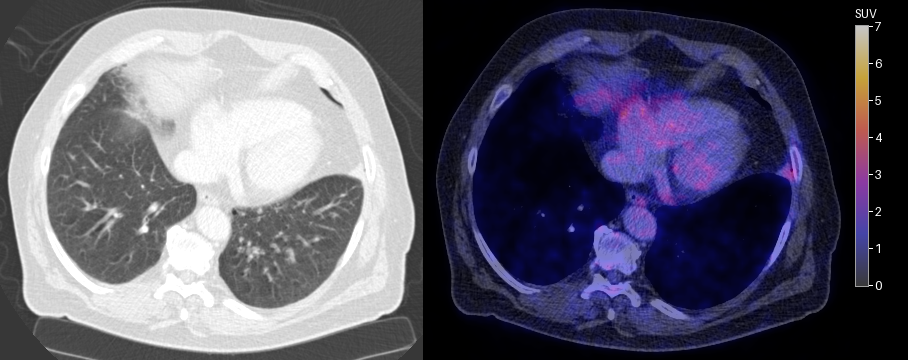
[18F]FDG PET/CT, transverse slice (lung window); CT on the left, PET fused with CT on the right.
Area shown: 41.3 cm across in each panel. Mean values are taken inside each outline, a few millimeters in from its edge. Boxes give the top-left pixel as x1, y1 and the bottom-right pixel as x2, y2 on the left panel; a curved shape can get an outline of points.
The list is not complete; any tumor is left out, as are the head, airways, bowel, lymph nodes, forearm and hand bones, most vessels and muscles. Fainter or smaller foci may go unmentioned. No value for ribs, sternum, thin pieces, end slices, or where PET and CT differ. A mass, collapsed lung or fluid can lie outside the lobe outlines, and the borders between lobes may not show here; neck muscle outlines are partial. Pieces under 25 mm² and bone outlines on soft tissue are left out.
The slice passes through the chest.
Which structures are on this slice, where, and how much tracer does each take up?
[{"structure": "left lower lobe", "location": "x1=218 y1=174 x2=363 y2=307", "uptake": "SUVmean 0.5"}, {"structure": "right lower lobe", "location": "x1=46 y1=114 x2=195 y2=283", "uptake": "SUVmean 0.5"}, {"structure": "right middle lobe", "location": "x1=59 y1=65 x2=134 y2=132 and x1=163 y1=122 x2=172 y2=129", "uptake": "SUVmean 0.3"}, {"structure": "left upper lobe", "location": "x1=323 y1=90 x2=336 y2=101"}, {"structure": "myocardium", "location": "x1=241 y1=124 x2=320 y2=195", "uptake": "SUVmean 1.6"}, {"structure": "right atrium", "location": "x1=189 y1=116 x2=226 y2=176", "uptake": "SUVmean 1.8"}, {"structure": "left ventricle", "location": "x1=263 y1=147 x2=299 y2=175"}, {"structure": "right ventricle", "location": "x1=216 y1=97 x2=309 y2=149", "uptake": "SUVmean 1.8"}, {"structure": "aorta", "location": "x1=195 y1=205 x2=229 y2=238", "uptake": "SUVmean 1.7"}, {"structure": "inferior vena cava", "location": "x1=173 y1=151 x2=211 y2=183", "uptake": "SUVmean 1.7"}, {"structure": "left deep back muscles", "location": "x1=190 y1=298 x2=245 y2=332", "uptake": "SUVmean 0.8"}, {"structure": "right deep back muscles", "location": "x1=110 y1=287 x2=179 y2=320", "uptake": "SUVmean 0.8"}, {"structure": "vertebrae (parts of three levels)", "location": "x1=167 y1=227 x2=185 y2=244 and x1=172 y1=250 x2=212 y2=273 and x1=167 y1=273 x2=175 y2=278 and outline 167,278 184,285 203,285 211,294 211,306 207,306 197,292 184,297 177,290 167,289 162,291 160,298 155,297 and x1=181 y1=310 x2=186 y2=318"}, {"structure": "right ribs", "location": "x1=64 y1=85 x2=85 y2=109 and x1=41 y1=147 x2=49 y2=172 and outline 47,230 51,230 72,266 87,281 96,287 111,290 95,292 81,283 58,257 50,243"}, {"structure": "left ribs", "location": "x1=363 y1=145 x2=374 y2=180 and x1=343 y1=221 x2=363 y2=264 and x1=224 y1=299 x2=260 y2=318"}]